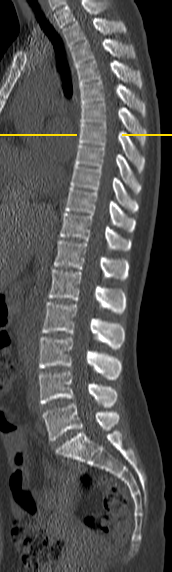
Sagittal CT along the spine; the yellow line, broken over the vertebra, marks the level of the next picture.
The line crosses the T7 vertebral body.
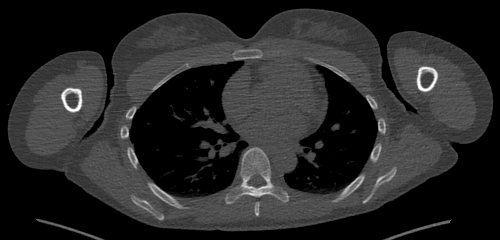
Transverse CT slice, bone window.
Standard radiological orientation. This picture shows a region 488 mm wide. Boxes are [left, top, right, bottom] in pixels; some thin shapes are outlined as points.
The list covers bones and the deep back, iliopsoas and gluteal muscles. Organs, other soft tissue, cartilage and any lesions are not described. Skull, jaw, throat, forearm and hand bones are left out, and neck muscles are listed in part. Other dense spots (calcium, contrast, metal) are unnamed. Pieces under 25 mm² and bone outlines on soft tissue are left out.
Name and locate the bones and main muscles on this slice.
The part of T6 is at [254, 202, 259, 214]. T7 at [225, 148, 288, 204]. Left rib 3: [316, 60, 348, 81]. Left rib 4: [366, 95, 376, 108]. The left rib 5 is at [379, 118, 385, 134]. Left rib 6 at [371, 143, 381, 162]. Left rib 7: [331, 175, 364, 201]. Right rib 3 at [151, 63, 188, 91]. Right rib 4 at [126, 106, 136, 119]. The right rib 5 is at [120, 126, 128, 137]. The right rib 6 is at [128, 148, 138, 168]. The right rib 7 is at [149, 183, 188, 208]. Sternum at [233, 49, 261, 59]. Left humerus: [416, 66, 438, 92]. Right humerus at [61, 87, 82, 112]. Left scapula at [363, 167, 396, 202]. Right scapula: [132, 195, 163, 219]. Left paraspinal muscles at [262, 197, 298, 216]. The right paraspinal muscles are at [216, 197, 253, 216].